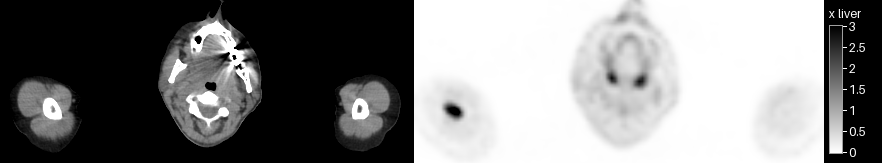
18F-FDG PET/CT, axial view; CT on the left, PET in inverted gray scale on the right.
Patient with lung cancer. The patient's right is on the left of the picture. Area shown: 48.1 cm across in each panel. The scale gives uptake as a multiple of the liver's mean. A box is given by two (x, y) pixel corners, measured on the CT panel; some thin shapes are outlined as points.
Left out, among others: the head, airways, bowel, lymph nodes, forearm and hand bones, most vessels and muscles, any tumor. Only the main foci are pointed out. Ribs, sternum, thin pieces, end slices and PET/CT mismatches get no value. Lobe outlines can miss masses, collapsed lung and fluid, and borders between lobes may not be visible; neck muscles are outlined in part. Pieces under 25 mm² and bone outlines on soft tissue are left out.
Level of the upper cervical spine.
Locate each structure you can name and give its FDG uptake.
| Structure | Location | Uptake |
|---|---|---|
| left humerus | (352, 99)-(368, 119) | mean uptake 0.4 times the liver's |
| right humerus | (43, 98)-(61, 119) | - |
| cervical vertebrae (parts of two levels) | (198, 92)-(216, 103) and (187, 95)-(203, 118) and (204, 108)-(228, 126) | - |
A focus of increased uptake lies in the right arm or shoulder, at (30, 103)-(46, 118); peak above 3 times the liver's mean, the top of the scale. A focus of increased uptake lies at the level of the upper neck, right of the midline, in front of the spine, at (193, 69)-(203, 83); peak uptake 2.8 times the liver's mean. Focal uptake at the level of the upper neck, left of the midline, in front of the spine, at (219, 73)-(232, 87): peak uptake 2.8 times the liver's mean.